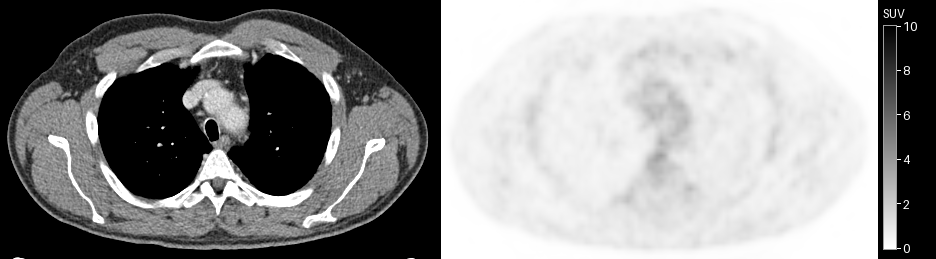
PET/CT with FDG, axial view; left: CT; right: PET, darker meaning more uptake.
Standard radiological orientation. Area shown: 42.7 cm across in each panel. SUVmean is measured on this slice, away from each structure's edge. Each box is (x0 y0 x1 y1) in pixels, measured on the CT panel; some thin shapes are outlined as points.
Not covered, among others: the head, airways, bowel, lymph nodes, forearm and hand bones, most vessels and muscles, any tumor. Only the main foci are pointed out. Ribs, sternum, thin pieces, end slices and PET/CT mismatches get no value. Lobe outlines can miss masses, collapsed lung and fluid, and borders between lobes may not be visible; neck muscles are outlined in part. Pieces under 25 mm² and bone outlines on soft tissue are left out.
Chest.
| Structure | Location | Uptake |
|---|---|---|
| left upper lobe | (228 54 330 195) | SUVmean 0.8 |
| right upper lobe | (98 65 211 198) | SUVmean 0.6 |
| aorta | (208 89 237 127) | - |
| left deep back muscles | (223 200 259 225) | SUVmean 1.1 |
| right deep back muscles | (175 200 213 227) | SUVmean 1.1 |
| left scapula | outline 381,138 384,140 383,146 367,157 359,177 331,209 334,219 305,225 307,217 322,213 341,196 361,168 367,143 | - |
| right scapula | outline 51,135 62,137 67,141 72,176 102,218 102,222 93,219 90,204 77,190 69,176 66,153 50,142 48,138 | - |
| sternum | (192 40 240 61) | - |
| vertebrae (parts of two levels) | (201 149 233 179) and (224 182 253 204) and (201 183 213 193) and (204 191 233 211) and (184 194 202 205) | SUVmean 2.6 |
| right ribs | (137 57 153 71) and (95 74 114 96) and (87 114 97 144) and outline 101,165 119,180 131,196 153,207 141,207 118,195 106,178 and outline 199,176 201,177 200,183 179,207 160,205 160,200 175,196 193,184 | - |
| left ribs | (277 45 302 64) and (325 75 337 101) and (326 129 339 164) and outline 235,174 247,185 270,196 290,196 303,191 310,193 291,205 257,203 238,185 | - |